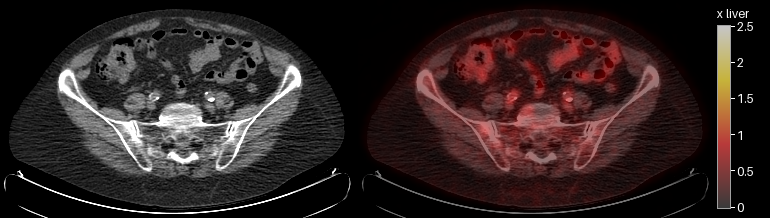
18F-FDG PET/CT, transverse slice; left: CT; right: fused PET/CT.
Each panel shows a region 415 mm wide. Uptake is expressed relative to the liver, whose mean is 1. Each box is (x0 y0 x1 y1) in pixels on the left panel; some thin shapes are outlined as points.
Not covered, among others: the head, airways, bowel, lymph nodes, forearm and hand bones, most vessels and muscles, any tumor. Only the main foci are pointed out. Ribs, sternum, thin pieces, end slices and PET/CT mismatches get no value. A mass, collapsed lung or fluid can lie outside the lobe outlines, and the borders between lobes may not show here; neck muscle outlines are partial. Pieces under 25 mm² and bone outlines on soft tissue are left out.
Pelvis.
Anatomy and uptake:
- Left iliac artery: (205 91 213 101)
- Right iliac artery: (148 91 159 100)
- Left iliac vein: (204 103 214 111)
- Right iliac vein: (147 100 155 110)
- Left deep back muscles: (189 163 211 177); mean uptake 0.3 times the liver's
- Right deep back muscles: (155 159 178 176); mean uptake 0.3 times the liver's
- Left gluteus maximus: (232 133 276 169); mean uptake 0.2 times the liver's
- Right gluteus maximus: (83 136 136 173); mean uptake 0.3 times the liver's
- Left gluteus medius: outline 292,90 298,92 298,100 289,117 253,140 245,142 255,122; mean uptake 0.2 times the liver's
- Right gluteus medius: outline 62,98 72,100 108,127 117,135 122,145 115,146 75,124 63,108; mean uptake 0.3 times the liver's
- Left iliacus: outline 270,95 271,97 256,112 240,119 234,117 237,110 260,103
- Left psoas: (214 92 232 108); mean uptake 0.3 times the liver's
- Right iliopsoas: (92 94 145 120); mean uptake 0.3 times the liver's
- Left ilium: outline 289,66 298,71 299,85 272,103 249,125 233,159 220,170 216,169 219,151 229,138 232,123 254,116 268,104 280,90; mean uptake 0.4 times the liver's
- Right ilium: outline 67,69 72,72 79,93 89,104 110,119 132,121 135,135 151,165 150,170 138,165 110,124 60,90 59,77; mean uptake 0.5 times the liver's
- Sacrum: (134 114 230 163); mean uptake 0.5 times the liver's
- Vertebra: (178 104 196 109)